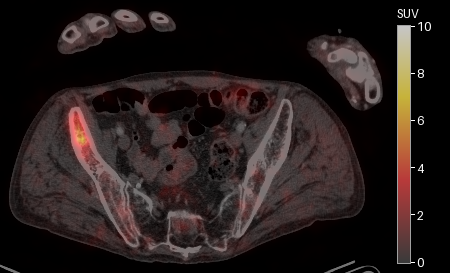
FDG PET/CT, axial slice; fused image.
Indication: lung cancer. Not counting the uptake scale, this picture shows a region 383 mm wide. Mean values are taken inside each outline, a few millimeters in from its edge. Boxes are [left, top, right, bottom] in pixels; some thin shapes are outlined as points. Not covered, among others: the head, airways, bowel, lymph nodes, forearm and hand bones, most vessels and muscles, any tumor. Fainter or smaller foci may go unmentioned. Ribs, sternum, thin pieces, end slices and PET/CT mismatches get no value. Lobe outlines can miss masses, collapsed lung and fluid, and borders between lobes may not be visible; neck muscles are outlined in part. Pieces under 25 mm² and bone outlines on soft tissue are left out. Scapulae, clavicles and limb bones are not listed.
The slice passes through the pelvis.
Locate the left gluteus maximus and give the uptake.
Outline 335,183 348,186 342,205 280,223 256,242 240,248 243,238 283,204 322,184; SUVmean 0.3.
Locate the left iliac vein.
At [231, 130, 241, 146].
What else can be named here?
Right iliopsoas: outline 78,101 84,103 97,123 113,135 116,146 113,162 103,159 98,151; SUVmean 0.2
Right hip bone: outline 72,107 79,107 94,148 124,183 122,191 130,212 134,245 129,245 118,233 100,200 94,180 75,154 69,128; SUVmean 0.9 away from the focus
Left iliopsoas: outline 283,89 285,94 258,145 253,149 246,148 243,133 268,111; SUVmean 0.2
Right iliac vein: [118, 135, 128, 149]
Right iliac artery: [115, 126, 122, 134]
Right gluteus maximus: outline 28,193 57,198 91,213 121,238 121,245 109,245 93,234 69,228 34,211 26,202; SUVmean 0.4
Left iliac artery: [237, 121, 245, 132]
Left hip bone: outline 282,100 291,104 287,154 271,178 244,233 237,237 242,184 248,163 271,126; SUVmean 0.4
Left gluteus medius: outline 305,103 318,107 333,127 347,161 344,179 342,182 312,183 282,199 272,200 283,181 301,169 319,146 317,132 303,109; SUVmean 0.5
Right gluteus medius: outline 46,117 51,120 48,157 66,177 94,195 99,201 97,206 81,202 64,192 35,192 26,185 25,163 35,130; SUVmean 0.3
Left gluteus minimus: outline 299,106 311,127 310,148 287,176 277,180 275,173 294,148 295,112; SUVmean 0.3
Sacrum: [125, 184, 241, 256]; SUVmean 0.3
Right gluteus minimus: outline 58,113 64,117 71,151 87,172 91,185 75,179 54,156 52,123; SUVmean 0.2
Focal uptake in the right hip bone, at [75, 122, 86, 145]: peak SUV 6.6 in this picture.